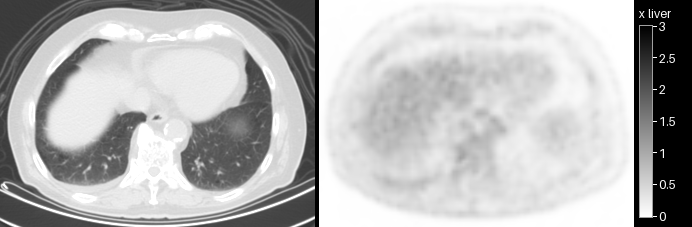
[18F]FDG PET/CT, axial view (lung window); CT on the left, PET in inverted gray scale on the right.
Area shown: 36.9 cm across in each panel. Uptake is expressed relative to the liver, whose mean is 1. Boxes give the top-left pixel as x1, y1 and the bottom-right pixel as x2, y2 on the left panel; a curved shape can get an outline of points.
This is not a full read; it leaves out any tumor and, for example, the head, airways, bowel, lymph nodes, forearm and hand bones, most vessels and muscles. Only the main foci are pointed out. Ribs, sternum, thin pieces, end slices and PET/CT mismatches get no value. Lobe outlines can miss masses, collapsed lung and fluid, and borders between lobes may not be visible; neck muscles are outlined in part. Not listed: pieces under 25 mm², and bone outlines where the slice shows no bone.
Lower chest and upper abdomen.
Liver, x1=54 y1=74 x2=132 y2=138, mean uptake on this slice 0.9 times the whole liver's mean. Left lower lobe, x1=180 y1=100 x2=272 y2=190, mean uptake 0.3 times the liver's. The right lower lobe is at x1=34 y1=66 x2=146 y2=185, mean uptake 0.5 times the liver's. Right middle lobe at outline 93,38 109,42 95,48 80,64 56,69 79,45. The left upper lobe is at x1=241 y1=51 x2=270 y2=102, mean uptake 0.1 times the liver's. Myocardium, x1=176 y1=58 x2=239 y2=116, mean uptake 0.5 times the liver's. Left ventricle, x1=193 y1=64 x2=233 y2=102, mean uptake 0.5 times the liver's. Right ventricle, x1=150 y1=50 x2=220 y2=91, mean uptake 0.6 times the liver's. Aorta x1=164 y1=118 x2=187 y2=139: mean uptake 0.8 times the liver's. The inferior vena cava is at x1=125 y1=88 x2=149 y2=110, mean uptake 0.8 times the liver's. The left deep back muscles are at x1=158 y1=187 x2=199 y2=205, mean uptake 0.4 times the liver's. The right deep back muscles are at x1=106 y1=187 x2=148 y2=206, mean uptake 0.4 times the liver's. The sternum is at x1=149 y1=34 x2=172 y2=41. Vertebrae (parts of two levels), x1=131 y1=135 x2=177 y2=188 and x1=149 y1=184 x2=157 y2=203, mean uptake 0.8 times the liver's. The right ribs are at x1=47 y1=55 x2=64 y2=74 and x1=29 y1=103 x2=34 y2=124 and x1=32 y1=151 x2=46 y2=177 and x1=120 y1=161 x2=138 y2=186 and x1=73 y1=194 x2=95 y2=202. Left ribs: x1=263 y1=67 x2=274 y2=89 and x1=273 y1=114 x2=278 y2=134 and x1=260 y1=154 x2=271 y2=172 and x1=171 y1=165 x2=191 y2=189 and x1=214 y1=189 x2=242 y2=200.